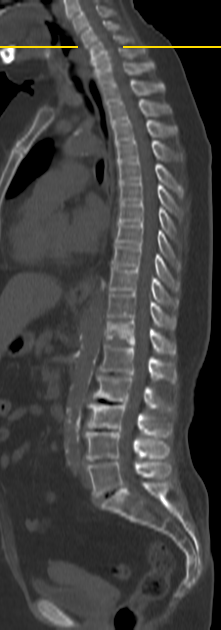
The yellow line on this side view shows where the following axial slice lies.
Level: C5.
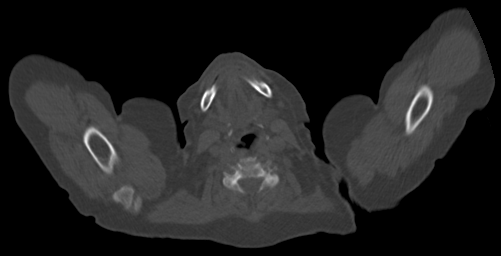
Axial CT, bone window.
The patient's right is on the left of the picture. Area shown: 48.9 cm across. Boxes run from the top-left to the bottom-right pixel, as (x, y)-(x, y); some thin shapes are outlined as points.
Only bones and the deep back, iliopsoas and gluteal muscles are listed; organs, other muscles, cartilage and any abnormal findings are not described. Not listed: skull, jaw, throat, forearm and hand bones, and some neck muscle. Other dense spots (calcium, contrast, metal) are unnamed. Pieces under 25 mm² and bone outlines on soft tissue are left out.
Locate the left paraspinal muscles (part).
At (259, 187)-(281, 209).
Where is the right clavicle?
At (134, 198)-(141, 209).
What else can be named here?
Right paraspinal muscles (part): (214, 190)-(243, 211)
Right scapula: (112, 186)-(132, 208)
Left humerus: (404, 85)-(433, 135)
Right humerus: (83, 126)-(119, 175)
Part of C4: (240, 157)-(254, 162)
C5: (223, 161)-(277, 193)